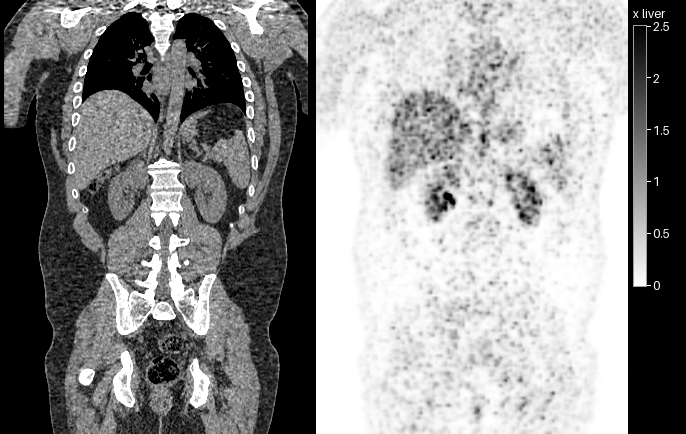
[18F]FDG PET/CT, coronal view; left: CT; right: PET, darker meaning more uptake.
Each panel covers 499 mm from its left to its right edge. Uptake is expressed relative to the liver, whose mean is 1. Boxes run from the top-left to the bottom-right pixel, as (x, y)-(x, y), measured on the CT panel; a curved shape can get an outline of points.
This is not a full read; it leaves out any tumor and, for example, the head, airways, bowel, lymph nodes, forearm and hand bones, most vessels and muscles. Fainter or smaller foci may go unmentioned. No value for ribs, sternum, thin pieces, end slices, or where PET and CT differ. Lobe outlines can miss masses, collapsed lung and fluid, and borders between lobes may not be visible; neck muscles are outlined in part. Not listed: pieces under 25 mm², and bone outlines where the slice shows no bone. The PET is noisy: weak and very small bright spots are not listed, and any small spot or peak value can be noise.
The plane lies in the middle of the trunk.
Right adrenal gland at (138, 148)-(146, 160). The left kidney is at (184, 161)-(226, 223), mean uptake 1.3 times the liver's. The right kidney is at (107, 161)-(144, 220), mean uptake 1.2 times the liver's. The liver is at (74, 91)-(153, 190), here 1.1 times the whole liver's mean. Left lower lobe (180, 76)-(245, 121): mean uptake 0.3 times the liver's. Right lower lobe outline (133, 78) (144, 79) (141, 85) (142, 93) (147, 97) (156, 98) (159, 107) (156, 121) (154, 121) (148, 110) (118, 90) (96, 91) (82, 102) (84, 85) (102, 81) (130, 81) and (147, 78)-(150, 80): mean uptake 0.4 times the liver's. Right middle lobe (84, 69)-(132, 84): mean uptake 0.2 times the liver's. Left upper lobe, (173, 15)-(242, 94), mean uptake 0.3 times the liver's. Right upper lobe, (87, 15)-(151, 72), mean uptake 0.2 times the liver's. Spleen, (207, 130)-(249, 190) and (184, 113)-(206, 131) and (190, 145)-(195, 150), mean uptake 0.7 times the liver's. Stomach at (183, 128)-(197, 141). Aorta (163, 41)-(186, 153): mean uptake 0.9 times the liver's. Pulmonary artery at (187, 56)-(191, 58). Left deep back muscles at (185, 260)-(201, 275). Left gluteus maximus, (223, 308)-(258, 433), mean uptake 0.2 times the liver's. Right gluteus maximus (68, 387)-(92, 433) and (71, 330)-(88, 368): mean uptake 0.2 times the liver's. Left gluteus medius, (210, 282)-(229, 349), mean uptake 0.2 times the liver's. Right gluteus medius (79, 280)-(114, 363): mean uptake 0.1 times the liver's. Left psoas, (182, 194)-(196, 232), mean uptake 0.1 times the liver's. Right psoas, (129, 196)-(150, 247), mean uptake 0.1 times the liver's. The left ilium is at (194, 274)-(215, 333), mean uptake 0.3 times the liver's. Left hip bone (190, 358)-(209, 407): mean uptake 0.3 times the liver's. Right ilium, (105, 273)-(133, 335), mean uptake 0.3 times the liver's. Right hip bone (112, 350)-(134, 407): mean uptake 0.3 times the liver's. Sacrum, (127, 290)-(174, 329) and (171, 289)-(196, 329), mean uptake 0.4 times the liver's. Right femur (79, 368)-(93, 385): mean uptake 0.1 times the liver's. The left scapula is at outline (256, 0) (273, 0) (264, 3) (257, 10) (256, 21) (262, 28) (260, 34) (251, 33) (245, 16) (232, 6) (249, 7), mean uptake 0.5 times the liver's. Right scapula, (60, 7)-(89, 27), mean uptake 0.5 times the liver's. Vertebrae (parts of 11 levels), (140, 0)-(154, 8) and (167, 0)-(184, 8) and (154, 12)-(157, 14) and (151, 15)-(172, 31) and (153, 32)-(170, 46) and (157, 45)-(167, 52) and (148, 160)-(177, 168) and (148, 170)-(182, 188) and (150, 191)-(182, 210) and (151, 213)-(166, 225) and (168, 213)-(178, 225) and (150, 236)-(158, 248) and (169, 236)-(187, 248) and (141, 254)-(160, 273) and (168, 254)-(181, 276) and (183, 260)-(187, 266) and (134, 273)-(156, 289) and (169, 274)-(182, 289), mean uptake 0.5 times the liver's. The right ribs are at (122, 0)-(137, 9) and (143, 13)-(149, 20) and (96, 26)-(105, 34) and (84, 50)-(91, 58) and (79, 66)-(85, 75) and (73, 82)-(81, 91) and (73, 97)-(79, 107) and (72, 113)-(78, 125) and (68, 136)-(74, 150) and (68, 163)-(73, 172) and (72, 189)-(76, 198) and (82, 207)-(86, 212). The left ribs are at (174, 13)-(182, 18) and (214, 21)-(225, 28) and (230, 43)-(238, 52) and (237, 62)-(243, 71) and (243, 78)-(249, 87) and (246, 92)-(253, 102) and (247, 107)-(252, 119) and (249, 129)-(253, 141) and (252, 155)-(257, 169) and (249, 186)-(253, 195) and (239, 205)-(243, 213).
On PET there is increased uptake at (191, 174)-(194, 179), (211, 186)-(218, 191) and (216, 196)-(220, 203), in or next to the left kidney (brightest of these: peak above 2.5 times the liver's mean, the top of the scale). Increased uptake in or close to the right kidney lies at (116, 195)-(121, 201), (123, 201)-(130, 210) and (127, 192)-(138, 204); brightest of these: peak above 2.5 times the liver's mean, the top of the scale.